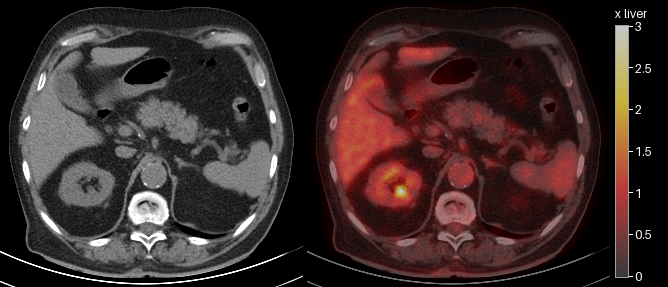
18F-FDG PET/CT, axial view; CT on the left, PET fused with CT on the right.
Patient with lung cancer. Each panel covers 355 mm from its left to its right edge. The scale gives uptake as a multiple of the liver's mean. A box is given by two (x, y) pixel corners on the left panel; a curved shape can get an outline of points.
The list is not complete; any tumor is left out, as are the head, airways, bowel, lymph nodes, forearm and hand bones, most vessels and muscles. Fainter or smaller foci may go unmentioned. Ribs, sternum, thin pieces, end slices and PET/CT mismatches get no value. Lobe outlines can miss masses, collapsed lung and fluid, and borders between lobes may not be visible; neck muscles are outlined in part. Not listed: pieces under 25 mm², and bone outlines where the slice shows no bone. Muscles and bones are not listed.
The slice passes through the abdomen.
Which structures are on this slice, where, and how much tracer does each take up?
Left adrenal gland: (174, 156)-(194, 168). The gallbladder is at (54, 70)-(89, 110), mean uptake 1.0 times the liver's. Right kidney (59, 161)-(114, 206): mean uptake 1.1 times the liver's. Liver, (28, 51)-(102, 183) and (91, 47)-(148, 66), mean uptake on this slice 1.1 times the whole liver's mean. The left lower lobe is at (179, 225)-(212, 237). Pancreas (136, 99)-(196, 141): mean uptake 0.5 times the liver's. Spleen, (203, 141)-(269, 196), mean uptake 0.7 times the liver's. Stomach, (103, 56)-(175, 100), mean uptake 0.3 times the liver's. Aorta (141, 163)-(166, 187): mean uptake 0.8 times the liver's. Inferior vena cava: (115, 146)-(135, 156). Portal and splenic vein: (206, 141)-(226, 159) and (118, 125)-(131, 136).
On PET there is increased uptake at (90, 186)-(98, 195), in or next to the right kidney (peak over 3 x liver, where the scale ends).